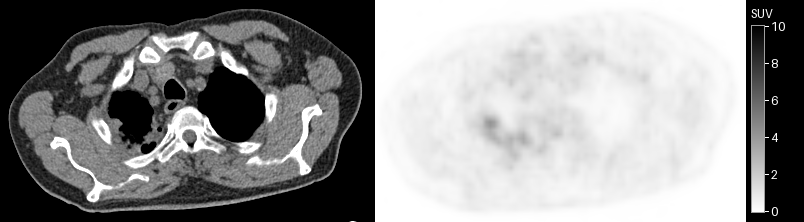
[18F]FDG PET/CT, transverse slice; left: CT; right: PET, darker meaning more uptake.
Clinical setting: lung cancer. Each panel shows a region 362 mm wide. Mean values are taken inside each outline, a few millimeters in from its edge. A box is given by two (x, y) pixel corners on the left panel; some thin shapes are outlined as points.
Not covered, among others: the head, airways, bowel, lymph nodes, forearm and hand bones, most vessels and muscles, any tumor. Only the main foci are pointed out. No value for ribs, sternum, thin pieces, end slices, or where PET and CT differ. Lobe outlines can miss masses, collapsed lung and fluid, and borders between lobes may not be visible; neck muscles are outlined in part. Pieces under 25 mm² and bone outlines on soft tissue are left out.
The slice passes through the thoracic inlet.
Anatomy and uptake:
Left upper lobe: (199, 68)-(262, 141); SUVmean about 0.4
Right upper lobe: (109, 91)-(152, 131); SUVmean about 0.7
Right thyroid lobe: (153, 63)-(173, 84); SUVmean about 1.3
Left deep back muscles: (197, 151)-(225, 173); SUVmean about 1.0
Right deep back muscles: (160, 153)-(188, 177); SUVmean about 0.8
Left clavicle: (193, 40)-(215, 59); SUVmean about 1.3
Right clavicle: (138, 45)-(160, 62); SUVmean about 1.7
Left scapula: outline (313, 105) (317, 105) (321, 113) (308, 122) (301, 149) (308, 172) (301, 173) (299, 163) (293, 157) (277, 164) (258, 166) (256, 161) (250, 162) (256, 157) (263, 161) (270, 158) (271, 161) (288, 154) (301, 135) (303, 109); SUVmean about 1.0
Right scapula: outline (56, 137) (65, 139) (74, 161) (105, 185) (118, 186) (136, 173) (148, 176) (146, 180) (134, 178) (118, 188) (103, 189) (97, 199) (89, 200) (87, 196) (94, 186) (92, 177) (72, 164) (63, 147) (51, 146)
Sternum: (152, 32)-(198, 51)
Vertebrae (parts of two levels): (173, 107)-(202, 129) and (191, 127)-(224, 152) and outline (182, 128) (185, 129) (181, 133) (181, 138) (187, 146) (185, 149) (182, 147) (176, 150) (167, 160) (160, 161) (160, 153) (176, 138) (176, 131); SUVmean about 1.4
Right ribs: (113, 61)-(132, 89) and (94, 121)-(110, 143) and outline (170, 125) (173, 136) (161, 147) (153, 160) (144, 166) (131, 166) (125, 163) (154, 151) (165, 138)
Left ribs: (222, 53)-(247, 75) and (265, 96)-(275, 120) and (204, 119)-(217, 136) and (237, 142)-(258, 152)
A focus of increased uptake lies in the chest, right of the midline, next to a right rib and the right upper lobe, at (109, 118)-(121, 139); peak SUV 4.2 in this picture. A focus of increased uptake lies in the chest, right of the midline, at (143, 134)-(151, 143); peak SUV 3.3 in this picture.